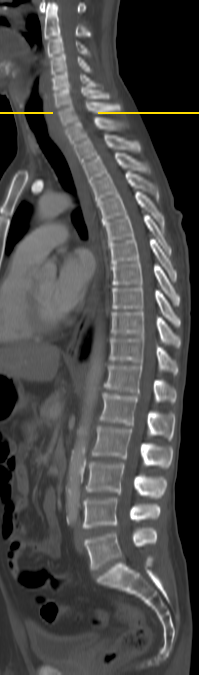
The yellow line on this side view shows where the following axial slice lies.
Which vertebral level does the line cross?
Level: C7.
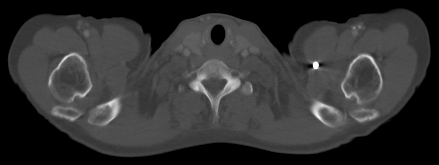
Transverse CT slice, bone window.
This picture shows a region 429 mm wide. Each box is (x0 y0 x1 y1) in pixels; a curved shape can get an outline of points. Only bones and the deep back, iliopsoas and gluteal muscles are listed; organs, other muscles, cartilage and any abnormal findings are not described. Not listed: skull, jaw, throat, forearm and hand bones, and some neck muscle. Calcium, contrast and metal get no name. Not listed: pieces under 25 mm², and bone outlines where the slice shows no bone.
C7: outline 208,60 218,60 233,69 230,72 233,77 238,77 242,71 249,72 239,77 238,87 219,99 215,121 216,115 208,97 190,87 197,72 187,78 183,76 183,72 195,71. Part of T1: (242 82 252 94). The left clavicle is at (311 100 346 127). Right clavicle at (88 97 120 125). The left humerus is at (341 52 382 104). Right humerus: (48 52 91 103). Left scapula: (349 103 377 121). Right scapula at (52 103 83 120). Left paraspinal muscles (part) at (222 95 249 125). The right paraspinal muscles (part) are at (177 94 205 121).